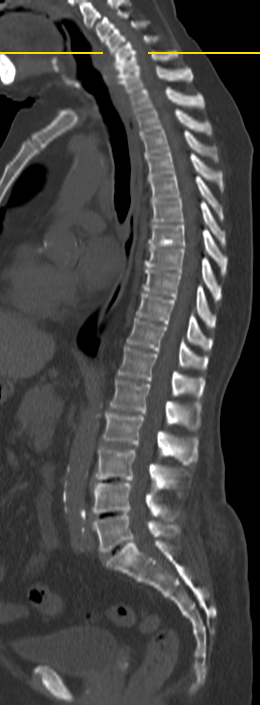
Sagittal CT along the spine; the yellow line, broken over the vertebra, marks the level of the next picture.
The line runs through the body of C5.
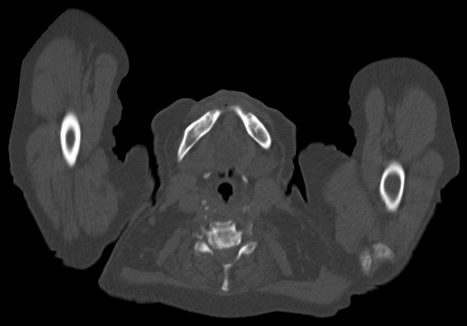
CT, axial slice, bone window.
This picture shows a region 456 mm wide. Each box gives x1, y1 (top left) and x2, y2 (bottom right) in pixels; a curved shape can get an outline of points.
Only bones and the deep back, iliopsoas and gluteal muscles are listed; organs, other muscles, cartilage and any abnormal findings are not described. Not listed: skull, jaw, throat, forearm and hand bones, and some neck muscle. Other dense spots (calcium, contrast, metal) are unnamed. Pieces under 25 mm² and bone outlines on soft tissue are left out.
| Structure | Location |
|---|---|
| C5 vertebra | x1=192 y1=220 x2=242 y2=248 and x1=248 y1=223 x2=251 y2=233 |
| part of C6 | x1=237 y1=242 x2=256 y2=259 and x1=195 y1=242 x2=211 y2=252 and x1=221 y1=263 x2=231 y2=290 and x1=235 y1=236 x2=240 y2=244 |
| left clavicle | x1=360 y1=252 x2=371 y2=271 |
| left humerus | x1=379 y1=161 x2=404 y2=213 |
| right humerus | x1=60 y1=113 x2=80 y2=168 |
| left scapula | x1=370 y1=244 x2=393 y2=263 |
| left deep back muscles (part) | x1=235 y1=259 x2=265 y2=287 |
| right deep back muscles (part) | x1=188 y1=263 x2=213 y2=282 |